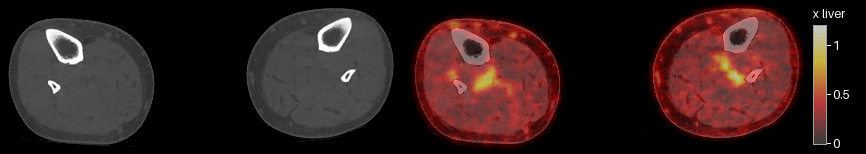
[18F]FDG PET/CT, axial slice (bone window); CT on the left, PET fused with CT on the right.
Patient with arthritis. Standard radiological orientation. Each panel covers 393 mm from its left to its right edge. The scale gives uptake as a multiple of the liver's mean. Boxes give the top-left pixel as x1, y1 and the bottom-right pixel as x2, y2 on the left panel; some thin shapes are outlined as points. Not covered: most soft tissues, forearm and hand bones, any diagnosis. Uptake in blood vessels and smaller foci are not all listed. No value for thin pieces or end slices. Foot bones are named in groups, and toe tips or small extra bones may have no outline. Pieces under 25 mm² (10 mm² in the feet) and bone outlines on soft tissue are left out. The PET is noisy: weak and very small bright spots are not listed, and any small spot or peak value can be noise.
Lower legs.
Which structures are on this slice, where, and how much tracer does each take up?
Anatomy and uptake:
- Left fibula: x1=340 y1=69 x2=355 y2=82
- Right fibula: x1=48 y1=80 x2=60 y2=94
- Left tibia: x1=317 y1=17 x2=351 y2=53; mean uptake 0.1 times the liver's
- Right tibia: x1=45 y1=27 x2=84 y2=65; mean uptake 0.1 times the liver's